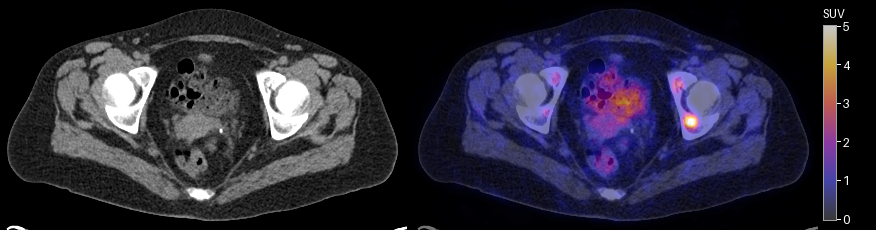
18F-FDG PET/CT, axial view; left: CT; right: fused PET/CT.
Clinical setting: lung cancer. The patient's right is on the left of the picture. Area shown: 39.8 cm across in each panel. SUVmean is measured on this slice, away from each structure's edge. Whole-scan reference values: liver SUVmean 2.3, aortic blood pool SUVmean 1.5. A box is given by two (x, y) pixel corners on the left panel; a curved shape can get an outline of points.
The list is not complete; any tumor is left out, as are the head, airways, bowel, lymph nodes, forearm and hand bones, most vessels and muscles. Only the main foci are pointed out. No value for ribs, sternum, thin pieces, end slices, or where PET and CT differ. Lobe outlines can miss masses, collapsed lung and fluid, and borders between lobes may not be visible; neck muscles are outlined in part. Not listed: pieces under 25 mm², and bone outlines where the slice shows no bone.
The slice passes through the pelvis.
Structures:
- Left femoral artery: (278, 55)-(287, 63)
- Right external iliac or femoral artery: (132, 51)-(140, 57)
- Left external iliac or femoral vein: (269, 60)-(277, 66)
- Right external iliac or femoral vein: (141, 54)-(150, 62)
- Left gluteus maximus: outline (342, 138) (350, 141) (351, 151) (347, 159) (333, 167) (297, 174) (234, 199) (223, 196) (223, 192) (241, 175); SUVmean about 0.5
- Right gluteus maximus: outline (61, 127) (82, 132) (106, 146) (145, 161) (173, 183) (176, 193) (171, 197) (161, 196) (105, 163) (61, 153) (54, 142); SUVmean about 0.5
- Left gluteus medius: (315, 111)-(347, 143)
- Right gluteus medius: (57, 81)-(83, 125); SUVmean about 0.8
- Left gluteus minimus: (309, 95)-(333, 131)
- Right gluteus minimus: (80, 91)-(107, 122)
- Left iliopsoas: (286, 60)-(319, 77); SUVmean about 0.8
- Right iliopsoas: (103, 49)-(134, 68); SUVmean about 0.7
- Left ilium and acetabulum: (255, 72)-(307, 139); SUVmean about 1.4 outside the focus
- Right ilium and acetabulum: (106, 67)-(157, 133); SUVmean about 0.9
- Coccyx or lowest sacrum: (189, 188)-(210, 199)
- Left femur: (275, 80)-(309, 115); SUVmean about 0.4
- Right femur: (102, 72)-(135, 106); SUVmean about 0.5
There is a focus of increased uptake in the left hip bone (peak over SUV 5, where the scale ends), at (275, 117)-(284, 125).